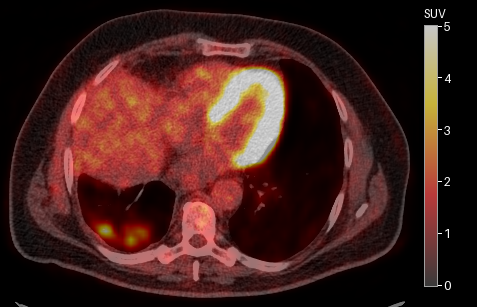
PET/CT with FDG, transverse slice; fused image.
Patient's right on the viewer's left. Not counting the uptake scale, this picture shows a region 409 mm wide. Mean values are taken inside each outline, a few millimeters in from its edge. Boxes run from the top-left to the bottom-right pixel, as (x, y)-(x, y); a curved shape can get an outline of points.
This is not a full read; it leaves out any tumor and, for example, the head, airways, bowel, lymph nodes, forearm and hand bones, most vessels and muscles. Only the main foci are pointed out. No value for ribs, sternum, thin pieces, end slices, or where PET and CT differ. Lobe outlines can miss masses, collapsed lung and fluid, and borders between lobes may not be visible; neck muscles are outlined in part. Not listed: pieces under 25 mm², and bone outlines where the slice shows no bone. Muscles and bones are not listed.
Level of the lung bases and upper abdomen.
Liver (75, 73)-(164, 184): SUVmean 1.9. Left lower lobe, (229, 150)-(342, 260), SUVmean 0.4. The right lower lobe is at (78, 175)-(174, 252), SUVmean 0.5 outside the foci. Left upper lobe (260, 61)-(342, 166): SUVmean 0.2. Myocardium outline (254, 73) (270, 73) (281, 81) (287, 96) (287, 108) (281, 132) (270, 148) (259, 157) (246, 158) (243, 155) (263, 140) (274, 123) (278, 109) (274, 85) (265, 80) (255, 81) (230, 114) (213, 121) (209, 118) (229, 93): above SUV 5, the top of the scale. Left atrium, (174, 136)-(242, 181), SUVmean 1.5. The right atrium is at (158, 95)-(201, 151), SUVmean 1.8. Left ventricle, (208, 81)-(277, 154), SUVmean 3.3. Right ventricle, (182, 62)-(253, 121), SUVmean 2.5. Aorta, (211, 179)-(242, 209), SUVmean 1.6.
There is a focus of increased uptake in the right lower lobe (peak SUV 4.8 in this picture), at (98, 224)-(112, 236). Focal uptake in the right lower lobe, at (126, 234)-(136, 245): peak SUV 3.7 in this picture. A focus of increased uptake lies in the right lower lobe, at (136, 230)-(144, 236); peak SUV 2.9 in this picture.